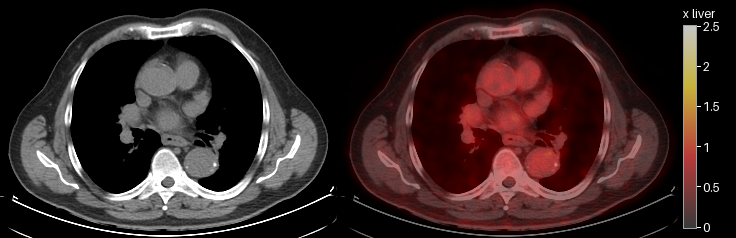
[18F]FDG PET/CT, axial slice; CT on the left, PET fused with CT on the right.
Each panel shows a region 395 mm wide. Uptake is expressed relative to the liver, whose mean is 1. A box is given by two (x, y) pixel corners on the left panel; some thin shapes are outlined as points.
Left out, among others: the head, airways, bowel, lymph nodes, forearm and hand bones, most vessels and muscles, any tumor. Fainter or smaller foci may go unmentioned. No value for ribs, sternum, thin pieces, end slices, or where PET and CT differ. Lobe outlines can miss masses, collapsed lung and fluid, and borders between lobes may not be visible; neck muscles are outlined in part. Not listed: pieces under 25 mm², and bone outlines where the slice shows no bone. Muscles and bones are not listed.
The slice passes through the chest.
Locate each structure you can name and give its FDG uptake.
The left lower lobe is at (199, 126)-(260, 190), mean uptake 0.3 times the liver's. The right lower lobe is at (78, 130)-(160, 193), mean uptake 0.4 times the liver's. Right middle lobe at (80, 60)-(138, 140). Left upper lobe (170, 35)-(262, 134): mean uptake 0.3 times the liver's. Right upper lobe at outline (123, 40) (161, 43) (140, 65) (131, 59) (112, 65) (99, 91) (84, 100) (79, 109) (79, 123) (89, 138) (100, 142) (78, 156) (71, 135) (71, 116) (79, 77) (94, 54) (107, 45). Left atrium: (159, 110)-(178, 127). Right atrium at (137, 69)-(144, 83). Aorta, (184, 148)-(216, 176) and (142, 67)-(174, 96), mean uptake 0.8 times the liver's. Junction of the right ventricular outflow tract and the main pulmonary artery (176, 59)-(197, 88): mean uptake 0.8 times the liver's. The pulmonary artery is at (128, 123)-(133, 127).